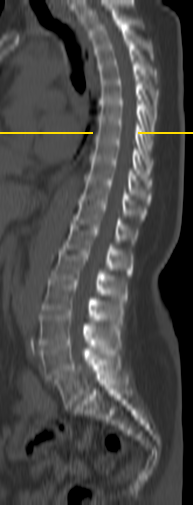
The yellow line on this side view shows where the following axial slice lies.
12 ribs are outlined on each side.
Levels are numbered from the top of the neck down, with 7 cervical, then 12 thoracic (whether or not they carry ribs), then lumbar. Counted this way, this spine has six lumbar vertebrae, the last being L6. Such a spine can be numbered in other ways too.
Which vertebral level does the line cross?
The line crosses the T8 vertebral body.
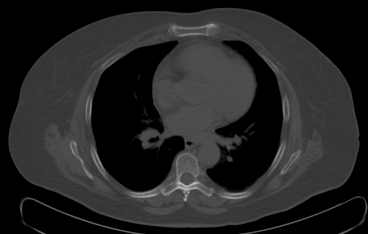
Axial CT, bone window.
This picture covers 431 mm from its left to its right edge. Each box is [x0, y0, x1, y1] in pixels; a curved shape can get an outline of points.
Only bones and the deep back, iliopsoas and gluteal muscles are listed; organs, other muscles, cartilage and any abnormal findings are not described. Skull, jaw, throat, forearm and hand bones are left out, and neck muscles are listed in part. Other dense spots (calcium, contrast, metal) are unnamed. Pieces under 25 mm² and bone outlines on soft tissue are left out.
The part of T7 is at [182, 189, 189, 196]. The T8 vertebra is at outline 184,153 196,159 199,173 195,177 190,172 183,172 179,181 185,185 197,181 211,191 210,195 196,188 176,188 166,195 162,193 176,179 176,160. The left 5th rib is at [264, 57, 278, 73]. Left 6th rib: [283, 99, 288, 122]. Left 7th rib at [270, 142, 284, 173]. The left 8th rib is at [219, 191, 250, 198]. Right 5th rib at [101, 56, 116, 68]. Right 6th rib: [85, 97, 91, 122]. Right 7th rib at [91, 148, 107, 179]. The right 8th rib is at [128, 186, 164, 197]. The sternum is at [175, 26, 207, 36]. The left scapula is at [281, 151, 299, 173]. The right scapula is at [70, 141, 92, 177]. Left deep back muscles: [190, 192, 219, 205]. The right deep back muscles are at [153, 192, 181, 205].